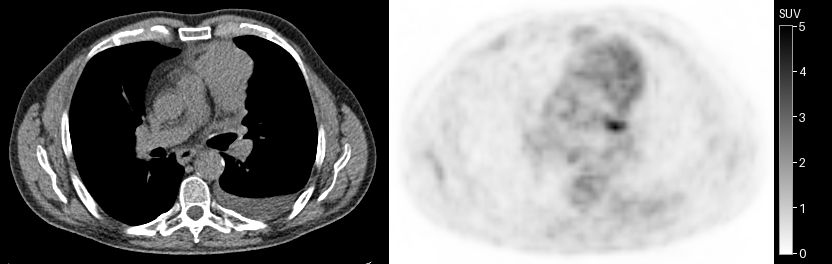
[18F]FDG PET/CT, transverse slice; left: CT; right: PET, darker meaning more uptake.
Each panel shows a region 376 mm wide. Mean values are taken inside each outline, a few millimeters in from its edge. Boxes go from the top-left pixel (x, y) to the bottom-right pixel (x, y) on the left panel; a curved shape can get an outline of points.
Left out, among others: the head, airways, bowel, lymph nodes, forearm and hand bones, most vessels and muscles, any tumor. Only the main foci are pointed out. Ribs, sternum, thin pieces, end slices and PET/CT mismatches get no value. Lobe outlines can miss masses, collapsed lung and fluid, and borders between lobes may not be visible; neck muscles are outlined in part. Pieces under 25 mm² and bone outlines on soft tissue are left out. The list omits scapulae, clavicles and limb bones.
The slice passes through the chest.
Anatomy and uptake:
- Left lower lobe: (220, 150) to (311, 195); SUVmean 0.6
- Right lower lobe: (75, 155) to (182, 224); SUVmean 0.5
- Right middle lobe: (87, 121) to (136, 162)
- Left upper lobe: (233, 34) to (319, 162); SUVmean 0.5
- Right upper lobe: (70, 38) to (178, 158); SUVmean 0.5
- Aorta: (195, 150) to (223, 179) and (158, 92) to (182, 116); SUVmean 1.4
- Pulmonary artery: outline (185, 70) (200, 73) (203, 79) (206, 114) (178, 143) (144, 149) (141, 139) (147, 133) (180, 122) (185, 117) (187, 98) (179, 83) (179, 76); SUVmean 1.3
- Left deep back muscles: (204, 230) to (236, 245); SUVmean 0.9
- Right deep back muscles: (158, 230) to (190, 245)
- Sternum: (178, 26) to (211, 40)
- Vertebrae (parts of two levels): outline (188, 178) (198, 178) (206, 184) (209, 212) (220, 218) (229, 231) (221, 231) (212, 224) (184, 224) (170, 234) (162, 234) (165, 224) (182, 212) (179, 196) (182, 182) and (190, 227) to (201, 237); SUVmean 1.7
- Right ribs: outline (127, 31) (132, 31) (129, 41) (105, 47) (88, 57) (94, 47) and (62, 115) to (70, 157) and outline (74, 176) (92, 199) (98, 217) (88, 209) (80, 198) (74, 186) and outline (176, 204) (178, 211) (153, 234) (125, 231) (154, 221) (171, 211)
- Left ribs: outline (251, 25) (267, 28) (273, 35) (289, 45) (300, 58) (306, 78) (296, 59) (283, 46) (257, 35) and (316, 128) to (324, 164) and (290, 188) to (312, 218) and outline (214, 202) (222, 209) (267, 226) (237, 229) (226, 222) (219, 210) (213, 208)
A focus of increased uptake lies in the chest, left of the midline, at (216, 119) to (236, 131); peak above SUV 5, the top of the scale. There is a focus of increased uptake in the chest, left of the midline (peak SUV 3.0 in this picture), at (231, 52) to (247, 78). Focal uptake in the chest, left of the midline, next to the left upper lobe, at (241, 88) to (245, 93): peak SUV 2.9 in this picture.